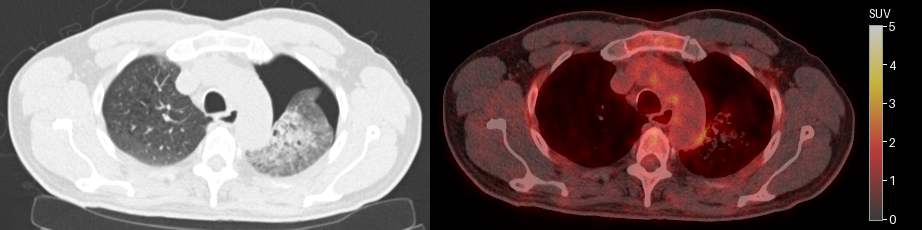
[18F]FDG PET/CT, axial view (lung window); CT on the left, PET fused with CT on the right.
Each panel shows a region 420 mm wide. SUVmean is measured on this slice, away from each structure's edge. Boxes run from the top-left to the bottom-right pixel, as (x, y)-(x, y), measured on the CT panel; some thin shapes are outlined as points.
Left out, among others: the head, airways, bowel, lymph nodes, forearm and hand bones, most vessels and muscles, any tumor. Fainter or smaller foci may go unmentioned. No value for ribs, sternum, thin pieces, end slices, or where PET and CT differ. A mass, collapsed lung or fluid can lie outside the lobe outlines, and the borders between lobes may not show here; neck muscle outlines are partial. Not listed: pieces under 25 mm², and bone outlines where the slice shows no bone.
Chest.
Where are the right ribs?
At (167, 45)-(175, 59) and (116, 52)-(136, 71) and (94, 86)-(103, 113) and (97, 129)-(115, 157).
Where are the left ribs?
At (265, 46)-(272, 59) and (297, 54)-(320, 76) and (336, 89)-(346, 119) and (330, 132)-(344, 162).
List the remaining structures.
Left scapula: outline (370, 126) (376, 126) (379, 135) (367, 144) (361, 159) (334, 183) (333, 191) (339, 197) (304, 205) (306, 196) (323, 192) (361, 155); SUVmean about 1.0
Left upper lobe: (254, 55)-(338, 131); SUVmean about 0.4
Aorta: (219, 68)-(270, 148); SUVmean about 1.4
Sternum: (190, 31)-(252, 55)
Right scapula: outline (65, 118) (71, 122) (74, 145) (97, 172) (111, 181) (128, 182) (132, 194) (119, 184) (103, 183) (90, 191) (76, 184) (77, 180) (89, 177) (92, 169) (71, 145) (68, 132) (53, 126) (56, 120); SUVmean about 0.7
Left deep back muscles: (221, 180)-(253, 202); SUVmean about 0.7
Vertebra: (194, 129)-(236, 205); SUVmean about 1.7
Right upper lobe: (102, 55)-(212, 167); SUVmean about 0.5
Right deep back muscles: (174, 175)-(207, 199); SUVmean about 0.6